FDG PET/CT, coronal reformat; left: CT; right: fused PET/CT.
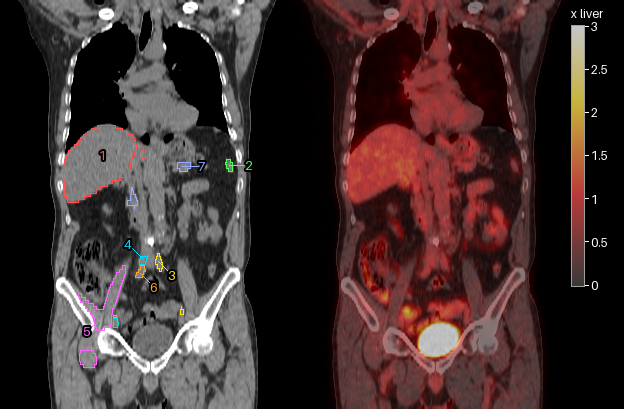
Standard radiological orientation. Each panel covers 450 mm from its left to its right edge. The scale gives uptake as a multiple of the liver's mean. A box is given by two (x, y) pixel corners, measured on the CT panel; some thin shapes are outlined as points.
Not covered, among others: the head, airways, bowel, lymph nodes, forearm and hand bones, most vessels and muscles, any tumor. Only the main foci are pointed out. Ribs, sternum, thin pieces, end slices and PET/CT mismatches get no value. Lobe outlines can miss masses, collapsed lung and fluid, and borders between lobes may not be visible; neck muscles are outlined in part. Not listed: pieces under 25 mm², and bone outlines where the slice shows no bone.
The plane lies in the middle of the trunk.
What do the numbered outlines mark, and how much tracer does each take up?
1: liver, mean uptake on this slice 1.1 times the whole liver's mean
2: spleen
3: left iliac or femoral artery
4: right iliac or femoral vein
5: right iliopsoas, mean uptake 0.4 times the liver's
6: right iliac or femoral artery
7: pancreas
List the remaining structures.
Urinary bladder: (132, 325)-(172, 355); peak above 3 times the liver's mean, the top of the scale
Left lower lobe: (197, 112)-(227, 130) and (164, 134)-(172, 143)
Right lower lobe: outline (121, 106) (123, 106) (126, 127) (121, 127) (120, 124) (93, 124) (92, 127) (88, 127) (87, 130) (79, 134) (75, 143) (72, 143) (66, 152) (71, 122) (75, 122) (80, 116) (88, 116) (89, 112) (97, 112) (98, 109) (120, 109) and (140, 134)-(148, 143); mean uptake 0.3 times the liver's
Right middle lobe: (70, 87)-(125, 121); mean uptake 0.3 times the liver's
Left upper lobe: (163, 25)-(221, 111); mean uptake 0.2 times the liver's
Right upper lobe: (71, 22)-(135, 96); mean uptake 0.2 times the liver's
Stomach: (161, 134)-(194, 158); mean uptake 0.8 times the liver's
Left thyroid lobe: (151, 3)-(160, 21)
Myocardium: outline (176, 100) (186, 100) (187, 103) (195, 106) (198, 112) (196, 124) (193, 124) (188, 130) (181, 130) (180, 133) (175, 133) (174, 130) (165, 130) (162, 127) (162, 125) (185, 125) (186, 122) (190, 121) (191, 112) (185, 105) (178, 105)
Left atrium: (133, 87)-(172, 121); mean uptake 0.8 times the liver's
Right atrium: (127, 109)-(144, 124); mean uptake 0.8 times the liver's
Left ventricle: (163, 103)-(190, 124); mean uptake 0.8 times the liver's
Aorta: (144, 162)-(164, 233) and (145, 41)-(164, 58); mean uptake 0.8 times the liver's
Left common iliac vein: (146, 256)-(153, 268)
Left external iliac vein: (179, 315)-(183, 327)
Inferior vena cava: outline (137, 144) (142, 144) (139, 159) (139, 189) (147, 212) (145, 230) (141, 230) (140, 227) (141, 215) (138, 211) (140, 197) (138, 196) (137, 187) (134, 186) (131, 180) (133, 174) (131, 162) (135, 155) and (130, 122)-(146, 133) and (141, 244)-(150, 252)
Portal and splenic vein: (173, 165)-(177, 171)
Pulmonary artery: (127, 66)-(164, 86); mean uptake 0.7 times the liver's
Left gluteus medius: (229, 290)-(245, 330); mean uptake 0.3 times the liver's
Right gluteus medius: (57, 312)-(61, 321)
Left gluteus minimus: (220, 293)-(233, 336); mean uptake 0.3 times the liver's
Right gluteus minimus: (61, 297)-(75, 330); mean uptake 0.3 times the liver's
Left iliopsoas: outline (181, 262) (187, 265) (200, 300) (204, 293) (208, 293) (219, 281) (208, 302) (202, 306) (199, 314) (197, 317) (193, 317) (192, 321) (186, 321) (185, 317) (184, 300) (179, 283) (179, 265) and (207, 343)-(223, 374); mean uptake 0.3 times the liver's
Left hip bone: outline (229, 269) (238, 269) (239, 277) (224, 293) (219, 308) (214, 315) (210, 330) (200, 331) (189, 352) (172, 352) (163, 367) (160, 367) (157, 374) (154, 374) (151, 371) (151, 362) (154, 359) (159, 359) (160, 356) (163, 356) (164, 353) (171, 349) (172, 343) (184, 325) (187, 325) (188, 322) (194, 322) (195, 318) (200, 317) (201, 312) (214, 296); mean uptake 0.3 times the liver's
Right hip bone: outline (103, 328) (109, 328) (110, 331) (115, 331) (116, 334) (119, 334) (133, 353) (148, 362) (148, 371) (145, 374) (137, 364) (131, 361) (128, 355) (110, 355) (109, 352) (102, 352) (98, 337); mean uptake 0.5 times the liver's
Right ilium: outline (59, 278) (64, 278) (66, 283) (70, 284) (79, 302) (89, 312) (93, 322) (93, 330) (86, 330) (83, 327) (80, 318) (73, 311) (67, 297) (56, 289) (56, 281); mean uptake 0.4 times the liver's
Left clavicle: (184, 3)-(196, 11)
Right clavicle: (100, 9)-(112, 21); mean uptake 0.3 times the liver's
Left femur: (193, 334)-(212, 355); mean uptake 0.1 times the liver's
Left humerus: (233, 0)-(244, 15)
Right ribs: (103, 25)-(111, 30) and (82, 41)-(88, 46) and (71, 56)-(76, 65) and (68, 75)-(72, 83) and (66, 94)-(69, 102) and (66, 112)-(70, 121) and (63, 131)-(68, 139) and (59, 153)-(63, 164) and (58, 181)-(61, 189) and (66, 215)-(69, 224)
Left ribs: (179, 22)-(188, 27) and (202, 34)-(208, 43) and (216, 53)-(221, 61) and (220, 75)-(224, 83) and (222, 94)-(226, 105) and (225, 112)-(230, 121) and (228, 128)-(235, 139) and (236, 150)-(240, 161) and (238, 178)-(242, 189)